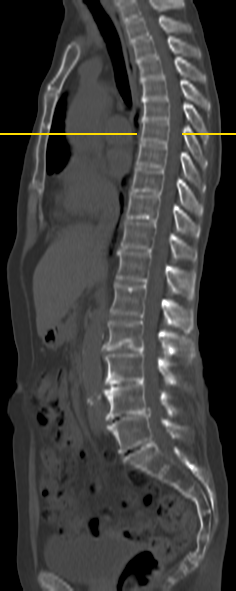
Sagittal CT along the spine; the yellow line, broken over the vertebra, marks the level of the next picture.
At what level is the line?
The line runs through the body of T7.
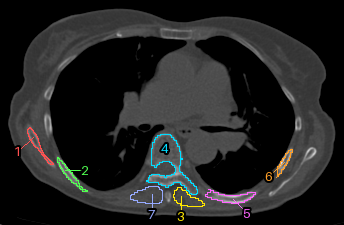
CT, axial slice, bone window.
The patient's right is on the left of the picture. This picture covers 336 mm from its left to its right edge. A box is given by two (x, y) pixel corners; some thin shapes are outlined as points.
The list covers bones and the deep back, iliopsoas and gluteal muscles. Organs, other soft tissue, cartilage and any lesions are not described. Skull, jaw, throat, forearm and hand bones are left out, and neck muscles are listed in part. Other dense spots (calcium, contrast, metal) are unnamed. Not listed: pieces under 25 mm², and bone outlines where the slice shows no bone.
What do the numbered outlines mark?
1: right scapula
2: right 7th rib
3: left deep back muscles
4: T7 vertebra
5: left 7th rib
6: left 6th rib
7: right deep back muscles
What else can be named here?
Part of T6: (165, 191)-(170, 200)
Left 3rd rib: (237, 40)-(262, 60)
Left 4th rib: (282, 87)-(293, 102)
Left 5th rib: (296, 117)-(301, 131)
Right 3rd rib: (103, 32)-(121, 39)
Right 4th rib: (57, 57)-(75, 69)
Right 5th rib: (45, 86)-(53, 100)
Right 6th rib: (45, 113)-(52, 137)
Sternum: (160, 28)-(192, 38)
Left scapula: (269, 147)-(316, 194)